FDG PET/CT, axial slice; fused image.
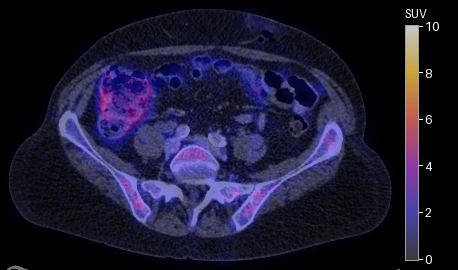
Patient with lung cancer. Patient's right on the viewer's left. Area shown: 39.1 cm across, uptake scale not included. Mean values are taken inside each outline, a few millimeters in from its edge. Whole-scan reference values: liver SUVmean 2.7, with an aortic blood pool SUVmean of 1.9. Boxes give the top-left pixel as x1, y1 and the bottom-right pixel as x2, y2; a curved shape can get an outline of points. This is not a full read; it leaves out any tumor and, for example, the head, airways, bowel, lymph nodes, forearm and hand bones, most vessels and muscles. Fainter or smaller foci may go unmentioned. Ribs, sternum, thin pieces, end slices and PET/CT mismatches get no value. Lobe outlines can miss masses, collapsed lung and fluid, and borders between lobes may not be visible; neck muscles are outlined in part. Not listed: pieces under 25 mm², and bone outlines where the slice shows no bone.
Pelvic level.
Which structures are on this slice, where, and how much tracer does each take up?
Outlined structures:
Left common iliac artery: x1=209 y1=132 x2=225 y2=146
Right iliac artery: x1=175 y1=124 x2=188 y2=138
Left iliac vein: x1=192 y1=135 x2=225 y2=158
Right iliac vein: x1=163 y1=138 x2=179 y2=154
Left deep back muscles: x1=198 y1=209 x2=230 y2=235; SUVmean 0.7
Right deep back muscles: x1=152 y1=204 x2=188 y2=234; SUVmean 0.6
Left gluteus medius: outline 332,156 337,158 337,169 330,180 277,211 261,214 263,205 281,185; SUVmean 0.7
Right gluteus medius: outline 66,144 93,159 114,179 127,201 125,206 75,168 64,154; SUVmean 0.8
Left iliacus: outline 318,130 321,132 319,140 302,163 271,178 258,177 261,170 305,149; SUVmean 0.6
Left psoas: x1=232 y1=135 x2=264 y2=160; SUVmean 1.0
Right psoas: x1=135 y1=127 x2=162 y2=157; SUVmean 1.0
Right iliacus: outline 95,145 110,150 128,162 133,167 133,171 124,171 115,166 100,154
Left ilium: outline 329,119 333,119 341,130 339,152 281,181 259,205 250,223 237,231 232,215 245,203 255,185 280,178 302,164 314,151; SUVmean 2.6
Right ilium: outline 68,109 76,113 80,128 94,149 115,169 136,179 137,192 150,209 144,223 132,214 131,204 112,173 61,135 58,124; SUVmean 2.3
Sacrum: outline 209,176 214,176 215,181 251,184 253,188 224,203 212,198 197,213 196,220 192,220 192,209 206,197 209,185 181,183 178,178 204,179 and x1=141 y1=179 x2=185 y2=204; SUVmean 2.1
Vertebra: x1=171 y1=145 x2=219 y2=171; SUVmean 3.2
There is also increased uptake at x1=100 y1=93 x2=107 y2=109 (peak SUV 4.6 in this picture), outside the named organs.